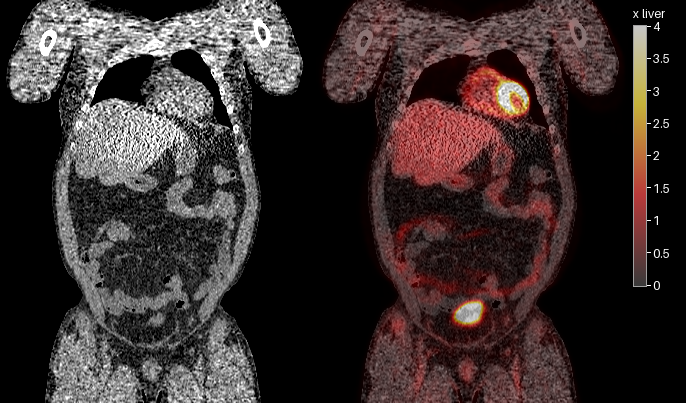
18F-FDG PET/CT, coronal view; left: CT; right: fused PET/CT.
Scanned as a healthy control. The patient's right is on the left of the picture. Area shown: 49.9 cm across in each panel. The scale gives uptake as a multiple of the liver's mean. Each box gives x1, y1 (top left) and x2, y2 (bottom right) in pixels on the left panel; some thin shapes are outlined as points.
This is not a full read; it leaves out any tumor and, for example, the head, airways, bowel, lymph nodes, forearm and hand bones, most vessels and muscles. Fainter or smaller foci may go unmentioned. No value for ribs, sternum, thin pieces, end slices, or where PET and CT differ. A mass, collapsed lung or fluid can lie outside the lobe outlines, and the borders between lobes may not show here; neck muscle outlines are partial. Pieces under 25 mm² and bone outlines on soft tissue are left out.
The plane lies in the front part of the trunk.
| Structure | Location | Uptake |
|---|---|---|
| urinary bladder | x1=148 y1=314 x2=163 y2=324 | peak above 4 times the liver's mean, the top of the scale |
| liver | x1=75 y1=100 x2=186 y2=187 | mean uptake on this slice 1.0 times the whole liver's mean |
| right middle lobe | x1=91 y1=72 x2=148 y2=105 | mean uptake 0.1 times the liver's |
| left upper lobe | outline 182,51 193,51 207,67 212,80 218,88 219,100 225,108 231,128 230,126 219,124 214,116 214,98 206,86 173,66 172,57 | mean uptake 0.2 times the liver's |
| right upper lobe | x1=109 y1=57 x2=152 y2=72 | mean uptake 0.2 times the liver's |
| stomach | x1=175 y1=142 x2=195 y2=176 and x1=125 y1=176 x2=158 y2=192 | mean uptake 0.6 times the liver's |
| myocardium | x1=181 y1=82 x2=211 y2=116 | mean uptake 3.8 times the liver's |
| left ventricle | x1=188 y1=89 x2=207 y2=110 | mean uptake 2.1 times the liver's |
| right ventricle | x1=150 y1=69 x2=193 y2=118 | mean uptake 1.3 times the liver's |
| right femoral artery | x1=104 y1=343 x2=105 y2=349 | - |
| left humerus | x1=253 y1=18 x2=269 y2=47 | mean uptake 0.3 times the liver's |
| right humerus | x1=40 y1=28 x2=55 y2=56 | mean uptake 0.3 times the liver's |
| sternum | x1=145 y1=38 x2=165 y2=53 | - |
| right ribs | x1=108 y1=59 x2=112 y2=65 and x1=99 y1=70 x2=103 y2=78 and x1=89 y1=86 x2=94 y2=94 and x1=83 y1=104 x2=88 y2=110 and x1=75 y1=122 x2=81 y2=128 | - |
| left ribs | x1=201 y1=54 x2=206 y2=61 and x1=211 y1=69 x2=215 y2=77 and x1=219 y1=86 x2=223 y2=94 and x1=227 y1=106 x2=231 y2=112 and x1=233 y1=125 x2=237 y2=132 and x1=239 y1=145 x2=243 y2=151 | - |
Increased uptake in or close to the urinary bladder lies at x1=137 y1=300 x2=166 y2=324; peak above 4 times the liver's mean, the top of the scale. The bladder's uptake reaches beyond its CT outline.